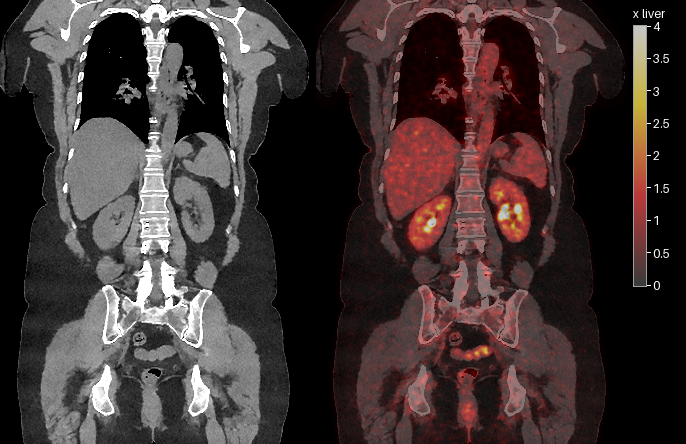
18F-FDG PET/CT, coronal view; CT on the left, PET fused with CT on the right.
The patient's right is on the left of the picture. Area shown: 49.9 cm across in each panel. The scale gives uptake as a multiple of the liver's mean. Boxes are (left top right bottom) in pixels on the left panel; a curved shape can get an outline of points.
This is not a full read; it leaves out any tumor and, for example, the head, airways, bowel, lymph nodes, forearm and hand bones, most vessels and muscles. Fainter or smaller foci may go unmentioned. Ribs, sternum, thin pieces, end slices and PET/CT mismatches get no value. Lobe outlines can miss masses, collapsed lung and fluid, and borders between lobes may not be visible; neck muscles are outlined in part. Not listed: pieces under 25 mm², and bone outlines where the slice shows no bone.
The plane lies in the back part of the trunk.
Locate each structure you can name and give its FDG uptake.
Anatomy and uptake:
- Left adrenal gland: (175 163 179 168)
- Right adrenal gland: (133 170 137 178)
- Left kidney: (173 175 213 242); mean uptake 1.7 times the liver's
- Right kidney: (93 194 134 249); mean uptake 1.7 times the liver's
- Liver: (66 116 143 219); here 1.0 times the whole liver's mean
- Left lower lobe: (175 59 228 142) and (179 70 184 75); mean uptake 0.3 times the liver's
- Right lower lobe: (79 55 148 142); mean uptake 0.3 times the liver's
- Right middle lobe: (83 69 106 84)
- Left upper lobe: (168 15 221 70); mean uptake 0.2 times the liver's
- Right upper lobe: (84 11 146 70); mean uptake 0.2 times the liver's
- Spleen: (183 133 230 185); mean uptake 0.9 times the liver's
- Stomach: (175 141 192 155); mean uptake 0.6 times the liver's
- Aorta: (161 108 177 159) and (166 43 182 75); mean uptake 0.9 times the liver's
- Left deep back muscles: (164 0 171 4)
- Left gluteus maximus: (226 325 258 443); mean uptake 0.3 times the liver's
- Right gluteus maximus: (43 320 78 443); mean uptake 0.3 times the liver's
- Left gluteus medius: (204 296 236 374); mean uptake 0.2 times the liver's
- Right gluteus medius: (80 290 105 349); mean uptake 0.2 times the liver's
- Left psoas: (168 204 184 264); mean uptake 0.2 times the liver's
- Right psoas: (124 215 138 262); mean uptake 0.2 times the liver's
- Left ilium: (182 290 211 347); mean uptake 0.5 times the liver's
- Left hip bone: (188 364 209 415); mean uptake 0.5 times the liver's
- Right ilium: (102 285 120 344); mean uptake 0.6 times the liver's
- Right hip bone: (92 364 114 415); mean uptake 0.5 times the liver's
- Sacrum: (118 296 187 338); mean uptake 0.5 times the liver's
- Left scapula: outline 238,6 243,6 244,9 237,20 237,25 242,34 242,42 249,45 248,49 243,52 240,49 240,34 236,26 228,18 216,14 233,18 238,13 and (208 9 214 13)
- Right scapula: outline 71,0 76,0 77,3 85,3 86,1 89,0 97,0 96,2 87,2 82,5 79,5 78,6 78,8 74,11 69,20 68,35 66,39 63,39 61,35 61,29 67,27 68,21 73,9 73,3 71,2
- Vertebrae (parts of 16 levels): (151 0 159 2) and (135 0 140 5) and (144 4 166 14) and (159 11 171 22) and (141 14 151 22) and (145 26 164 44) and (147 45 163 59) and (147 60 159 73) and (149 75 156 79) and (152 85 154 88) and (151 121 156 122) and (149 136 156 139) and (146 141 158 150) and (144 155 160 169) and (141 174 166 192) and (140 194 167 213) and (140 218 168 237) and (141 240 168 252) and (134 261 150 283) and (161 263 175 282) and (162 275 187 300) and (135 278 151 297); mean uptake 0.6 times the liver's
- Right ribs: (99 8 138 18) and (88 21 95 28) and (141 29 144 34) and (83 35 89 44) and (80 53 85 60) and (77 71 82 83) and (77 93 81 103) and (74 119 78 130) and (68 149 72 159) and (63 184 67 193) and (71 221 75 228)
- Left ribs: (172 9 206 17) and (211 23 217 29) and (165 29 168 34) and (218 38 223 45) and (220 53 226 63) and (223 73 227 85) and (223 95 226 107) and (226 121 229 132) and (230 151 234 162) and (235 186 238 195) and (227 226 231 233)
On PET there is increased uptake at (178 191 187 199), (181 203 204 232) and (196 204 206 220), in or next to the left kidney (highest among them: peak above 4 times the liver's mean, the top of the scale). Increased uptake in or close to the right kidney lies at (100 216 105 222), (106 210 120 233) and (119 199 130 209); brightest of these: peak above 4 times the liver's mean, the top of the scale.
There is also increased uptake at (165 346 171 353) and (158 351 162 354) (brightest of these: peak uptake 3.1 times the liver's mean), outside the named organs.